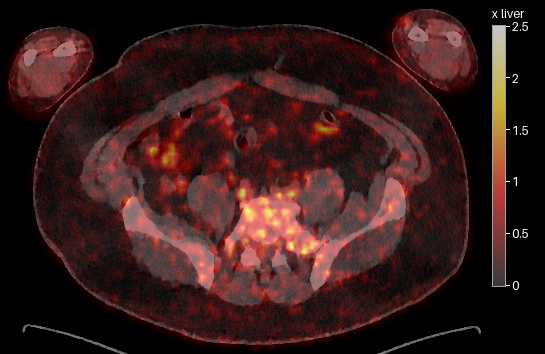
PET/CT with FDG, axial view; fused image.
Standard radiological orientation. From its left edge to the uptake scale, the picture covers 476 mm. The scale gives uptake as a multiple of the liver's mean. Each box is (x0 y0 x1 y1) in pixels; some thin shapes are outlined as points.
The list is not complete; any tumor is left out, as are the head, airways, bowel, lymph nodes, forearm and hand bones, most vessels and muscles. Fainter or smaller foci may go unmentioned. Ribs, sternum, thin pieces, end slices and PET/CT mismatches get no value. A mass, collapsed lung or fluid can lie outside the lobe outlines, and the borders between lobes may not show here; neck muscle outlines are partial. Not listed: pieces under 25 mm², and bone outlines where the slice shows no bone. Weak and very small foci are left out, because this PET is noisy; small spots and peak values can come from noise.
The slice passes through the pelvis.
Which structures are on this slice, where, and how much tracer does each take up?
Left iliac artery: (288 181 299 192). The right iliac artery is at (240 180 248 189). Left iliac vein: (271 187 290 199). Right iliac vein: (234 187 248 200). The left deep back muscles are at (271 266 307 302), mean uptake 0.3 times the liver's. Right deep back muscles (218 260 260 302): mean uptake 0.3 times the liver's. The left gluteus medius is at (331 220 404 279), mean uptake 0.2 times the liver's. Right gluteus medius, (128 233 194 282), mean uptake 0.2 times the liver's. Left iliopsoas (298 170 384 235): mean uptake 0.3 times the liver's. The right psoas is at (188 176 233 228), mean uptake 0.3 times the liver's. Right iliacus, (146 206 199 240), mean uptake 0.2 times the liver's. Left ilium outline 390,177 403,189 403,216 350,240 335,255 324,282 313,290 310,275 318,252 330,241 343,240 372,221 381,208 385,185: mean uptake 0.6 times the liver's. The right ilium is at outline 133,194 145,217 163,234 189,245 203,246 212,255 209,288 199,283 195,266 182,250 165,240 124,227 121,211, mean uptake 0.5 times the liver's. Sacrum: (305 240 321 251). Vertebra, (226 198 312 253) and (244 252 258 265) and (273 254 284 265), mean uptake 1.0 times the liver's.